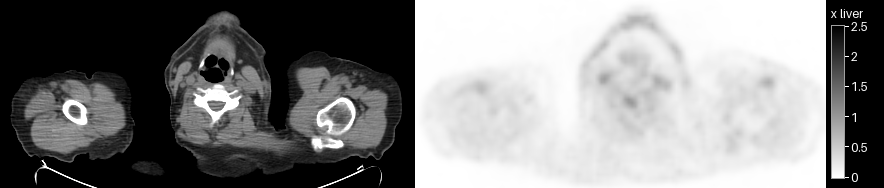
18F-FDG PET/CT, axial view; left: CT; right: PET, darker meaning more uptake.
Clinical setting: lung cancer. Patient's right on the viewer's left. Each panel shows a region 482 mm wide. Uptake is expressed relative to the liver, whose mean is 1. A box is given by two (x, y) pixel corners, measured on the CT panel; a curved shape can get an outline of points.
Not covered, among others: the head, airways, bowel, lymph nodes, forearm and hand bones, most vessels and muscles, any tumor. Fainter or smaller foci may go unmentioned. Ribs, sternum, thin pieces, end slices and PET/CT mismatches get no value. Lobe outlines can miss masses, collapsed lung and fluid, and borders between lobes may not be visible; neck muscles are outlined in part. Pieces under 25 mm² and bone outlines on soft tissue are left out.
Middle of the neck.
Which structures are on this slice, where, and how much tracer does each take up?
| Structure | Location | Uptake |
|---|---|---|
| left clavicle | (313, 138)-(318, 147) | - |
| left humerus | (317, 98)-(354, 135) | mean uptake 0.2 times the liver's |
| right humerus | (63, 100)-(86, 124) | mean uptake 0.4 times the liver's |
| left scapula | (319, 133)-(342, 147) | - |
| cervical vertebra | outline (198, 88) (221, 89) (227, 93) (237, 91) (228, 96) (230, 99) (240, 97) (235, 107) (225, 110) (211, 125) (210, 113) (194, 101) (194, 94) (201, 97) (205, 95) | - |